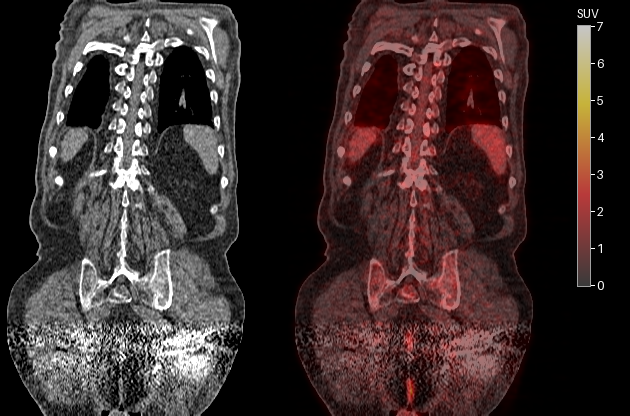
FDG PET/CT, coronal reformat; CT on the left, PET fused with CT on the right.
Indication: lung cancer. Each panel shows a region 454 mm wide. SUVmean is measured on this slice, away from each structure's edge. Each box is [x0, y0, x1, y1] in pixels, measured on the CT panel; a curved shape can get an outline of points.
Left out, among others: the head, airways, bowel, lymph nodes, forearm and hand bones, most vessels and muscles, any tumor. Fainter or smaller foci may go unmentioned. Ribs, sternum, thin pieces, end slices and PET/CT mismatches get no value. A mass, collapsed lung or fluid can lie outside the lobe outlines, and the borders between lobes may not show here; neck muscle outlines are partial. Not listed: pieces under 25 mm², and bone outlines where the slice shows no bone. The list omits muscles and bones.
The plane lies in the back part of the trunk.
[{"structure": "liver", "location": "[60, 129, 86, 160]", "uptake": "SUVmean about 1.9"}, {"structure": "left lower lobe", "location": "[158, 45, 212, 132]", "uptake": "SUVmean about 0.9"}, {"structure": "right lower lobe", "location": "[67, 56, 107, 128]", "uptake": "SUVmean about 0.8"}, {"structure": "spleen", "location": "[183, 126, 217, 173]", "uptake": "SUVmean about 2.0"}]